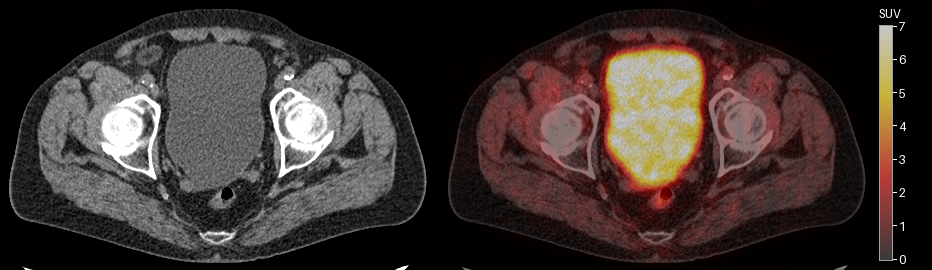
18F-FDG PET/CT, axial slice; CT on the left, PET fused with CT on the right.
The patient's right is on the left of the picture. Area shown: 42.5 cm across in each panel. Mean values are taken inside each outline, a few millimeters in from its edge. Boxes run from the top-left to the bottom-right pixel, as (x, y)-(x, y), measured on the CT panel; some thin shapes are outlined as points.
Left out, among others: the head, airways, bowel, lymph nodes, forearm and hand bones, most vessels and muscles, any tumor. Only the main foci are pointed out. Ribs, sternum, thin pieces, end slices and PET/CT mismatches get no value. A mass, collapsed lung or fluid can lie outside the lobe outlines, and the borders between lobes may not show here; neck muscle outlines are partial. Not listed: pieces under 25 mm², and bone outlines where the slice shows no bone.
Pelvis.
The urinary bladder is at (166, 44)-(268, 187), peak above SUV 7, the top of the scale. Left external iliac or femoral artery: (283, 66)-(295, 79). The right external iliac or femoral artery is at (140, 74)-(153, 83). The left external iliac or femoral vein is at (274, 74)-(284, 88). Right external iliac or femoral vein: (148, 83)-(159, 97). The left gluteus maximus is at (248, 166)-(390, 242), SUVmean 0.6. Right gluteus maximus outline (56, 166) (76, 167) (113, 178) (150, 198) (168, 217) (186, 229) (189, 243) (177, 245) (168, 242) (118, 217) (83, 207) (51, 185) (48, 174) (51, 167): SUVmean 0.7. The left gluteus medius is at (340, 109)-(389, 168), SUVmean 0.7. The right gluteus medius is at (37, 100)-(78, 163), SUVmean 0.8. Left gluteus minimus (331, 97)-(358, 154): SUVmean 0.7. The right gluteus minimus is at outline (77, 114) (81, 118) (84, 130) (96, 141) (104, 156) (88, 150) (74, 136) (73, 121), SUVmean 0.9. Left iliopsoas, (293, 64)-(336, 93), SUVmean 1.0. Right iliopsoas, (94, 67)-(141, 96), SUVmean 1.2. Left ilium and acetabulum, (270, 87)-(332, 176), SUVmean 0.7. Right ilium and acetabulum (103, 94)-(159, 179): SUVmean 0.7. Coccyx or lowest sacrum: (203, 232)-(232, 243). Left femur (284, 100)-(330, 143): SUVmean 0.6. The right femur is at (100, 106)-(143, 147), SUVmean 0.5.